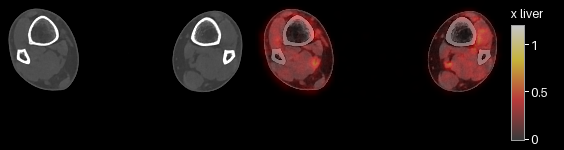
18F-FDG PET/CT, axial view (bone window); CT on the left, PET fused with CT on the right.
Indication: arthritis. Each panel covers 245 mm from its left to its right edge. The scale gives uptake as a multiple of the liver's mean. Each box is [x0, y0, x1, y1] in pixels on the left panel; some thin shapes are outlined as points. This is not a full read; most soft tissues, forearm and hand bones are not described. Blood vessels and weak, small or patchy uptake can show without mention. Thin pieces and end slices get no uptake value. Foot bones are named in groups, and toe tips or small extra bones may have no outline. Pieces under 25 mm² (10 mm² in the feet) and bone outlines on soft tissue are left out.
The slice passes through the lower legs.
Left fibula: [222, 50, 235, 64]. The right fibula is at [17, 48, 29, 64]. Left tibia [190, 16, 221, 45]: mean uptake 0.1 times the liver's. Right tibia [27, 14, 59, 45]: mean uptake 0.1 times the liver's.